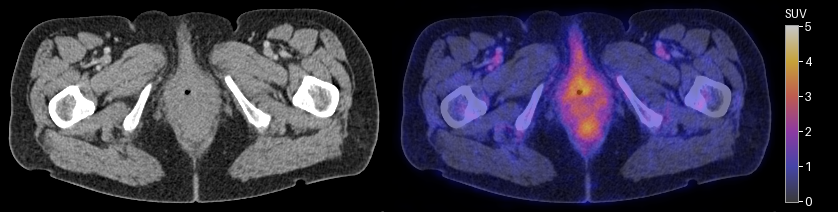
FDG PET/CT, axial view; CT on the left, PET fused with CT on the right.
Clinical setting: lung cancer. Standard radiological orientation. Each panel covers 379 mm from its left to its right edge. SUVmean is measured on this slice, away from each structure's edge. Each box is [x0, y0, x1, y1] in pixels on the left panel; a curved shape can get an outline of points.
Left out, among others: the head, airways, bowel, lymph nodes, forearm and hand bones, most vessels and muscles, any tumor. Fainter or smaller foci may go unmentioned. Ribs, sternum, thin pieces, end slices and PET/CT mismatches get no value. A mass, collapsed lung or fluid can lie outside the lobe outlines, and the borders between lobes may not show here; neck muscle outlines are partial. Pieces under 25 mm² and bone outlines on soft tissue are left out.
The slice passes through the pelvis.
The left gluteus maximus is at [233, 126, 342, 178], SUVmean 0.6. Right gluteus maximus, [43, 133, 160, 182], SUVmean 0.6. Left iliopsoas at [289, 66, 303, 80]. Left inferior pubic (ischiopubic) ramus and ischium, outline 226,76 231,78 253,107 269,116 265,128 258,128 247,118 240,102 227,86, SUVmean 1.2. Right inferior pubic (ischiopubic) ramus and ischium: outline 149,84 151,86 137,125 132,129 124,128 124,119 135,108 141,92. Left femur [293, 76, 338, 117]: SUVmean 0.9. Right femur [49, 85, 94, 127]: SUVmean 0.9.